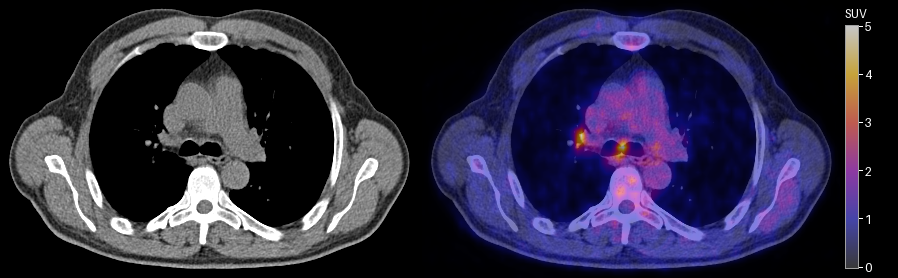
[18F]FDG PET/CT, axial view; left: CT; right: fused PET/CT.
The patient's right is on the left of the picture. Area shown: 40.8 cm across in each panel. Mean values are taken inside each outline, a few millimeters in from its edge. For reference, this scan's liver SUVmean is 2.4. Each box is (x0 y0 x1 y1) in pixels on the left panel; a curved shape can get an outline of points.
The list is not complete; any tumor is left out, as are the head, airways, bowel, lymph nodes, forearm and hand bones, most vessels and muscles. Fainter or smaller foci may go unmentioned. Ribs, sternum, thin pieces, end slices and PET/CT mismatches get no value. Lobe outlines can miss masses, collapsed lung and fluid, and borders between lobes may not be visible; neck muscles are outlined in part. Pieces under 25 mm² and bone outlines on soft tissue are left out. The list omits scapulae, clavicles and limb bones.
The slice passes through the chest.
| Structure | Location | Uptake |
|---|---|---|
| left lower lobe | (233 164 324 226) | SUVmean 0.5, well below the liver |
| right lower lobe | (108 168 189 220) | SUVmean 0.5, well below the liver |
| left upper lobe | (219 47 333 179) | SUVmean 0.5, well below the liver |
| right upper lobe | (91 45 207 198) | SUVmean 0.4, well below the liver |
| aorta | (177 84 210 118) and (220 160 249 189) | SUVmean 1.7, below the liver |
| pulmonary artery | (202 76 261 159) | SUVmean 1.7, below the liver |
| left deep back muscles | (210 224 247 247) | SUVmean 1.0 |
| right deep back muscles | (163 222 198 247) | SUVmean 1.0 |
| sternum | (191 31 226 49) | - |
| vertebrae (parts of two levels) | (170 168 239 227) and (200 224 207 243) | SUVmean 1.6 |
| right ribs | (116 48 141 69) and (86 171 101 207) and outline 185,193 188,196 187,204 170,215 167,221 166,217 164,227 153,229 148,227 157,216 177,204 and (113 219 132 233) | - |
| left ribs | (331 104 341 186) and outline 222,192 236,207 284,235 270,239 246,228 237,214 221,204 and (302 202 326 229) | - |
A focus of increased uptake lies in the chest, near the midline, at (194 141 204 158); peak above SUV 5, the top of the scale. Focal uptake in the chest, right of the midline, at (155 130 162 145): peak SUV 4.7 in this picture.